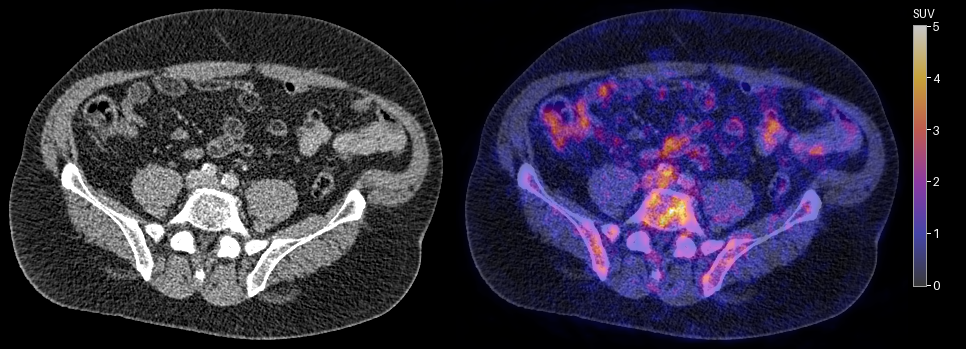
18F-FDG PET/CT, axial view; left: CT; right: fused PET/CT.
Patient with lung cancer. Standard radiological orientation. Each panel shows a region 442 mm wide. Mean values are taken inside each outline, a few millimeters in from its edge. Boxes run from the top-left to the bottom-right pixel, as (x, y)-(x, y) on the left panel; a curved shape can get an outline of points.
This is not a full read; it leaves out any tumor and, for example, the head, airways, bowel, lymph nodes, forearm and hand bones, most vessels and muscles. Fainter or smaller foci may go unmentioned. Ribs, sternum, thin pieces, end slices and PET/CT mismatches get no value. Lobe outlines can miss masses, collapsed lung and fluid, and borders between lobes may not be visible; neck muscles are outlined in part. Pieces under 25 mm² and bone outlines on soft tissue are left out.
Pelvic level.
Structures:
Left common iliac artery: (222, 174)-(238, 188)
Right common iliac artery: (200, 163)-(216, 176)
Left common iliac vein: (202, 177)-(221, 188)
Right common iliac vein: (185, 170)-(201, 188); SUVmean about 2.3
Left deep back muscles: (207, 263)-(243, 303); SUVmean about 0.8
Right deep back muscles: (156, 251)-(195, 296); SUVmean about 0.8
Left gluteus medius: (273, 221)-(358, 282); SUVmean about 0.7
Right gluteus medius: (63, 192)-(130, 259); SUVmean about 0.7
Left psoas: (247, 180)-(295, 225); SUVmean about 1.1
Left iliacus: outline (339, 198) (341, 203) (336, 213) (323, 225) (296, 236) (276, 236) (277, 230) (323, 212); SUVmean about 1.0
Right psoas: (133, 166)-(179, 211); SUVmean about 1.0
Right iliacus: (97, 194)-(135, 216)
Left ilium: outline (353, 189) (358, 190) (364, 200) (360, 217) (334, 226) (288, 251) (267, 275) (263, 290) (248, 296) (247, 277) (271, 243) (279, 238) (296, 240) (313, 234) (339, 211); SUVmean about 1.8
Right ilium: outline (68, 163) (75, 164) (82, 183) (94, 197) (123, 217) (136, 221) (152, 258) (149, 280) (143, 279) (137, 270) (136, 257) (122, 229) (89, 200) (63, 185) (63, 167); SUVmean about 1.9
Sacrum: (245, 240)-(267, 254) and (145, 224)-(164, 240) and (230, 241)-(238, 250) and (173, 234)-(184, 239); SUVmean about 2.0
Vertebra: (171, 189)-(247, 234) and (174, 237)-(192, 251) and (219, 241)-(235, 257); SUVmean about 3.0